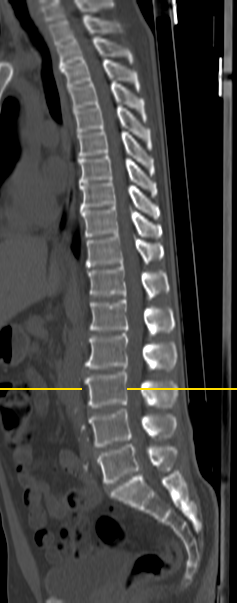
The yellow line on this side view shows where the following axial slice lies.
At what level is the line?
The line crosses the L3 vertebral body.
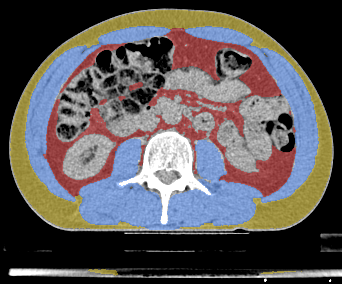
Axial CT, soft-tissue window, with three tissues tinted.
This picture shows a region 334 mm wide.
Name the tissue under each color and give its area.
Red: visceral fat, 91 cm²
Blue: skeletal muscle, 164 cm²
Yellow: subcutaneous fat, 102 cm²